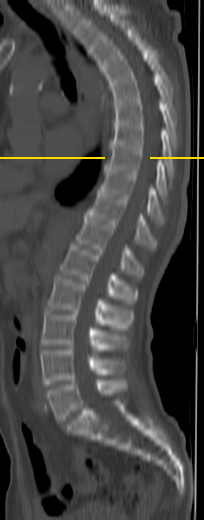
Sagittal CT along the spine; the yellow line, broken over the vertebra, marks the level of the next picture.
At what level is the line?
The line runs through the body of T9.
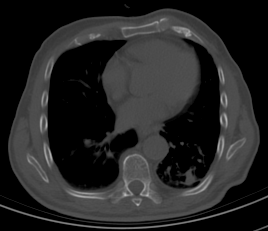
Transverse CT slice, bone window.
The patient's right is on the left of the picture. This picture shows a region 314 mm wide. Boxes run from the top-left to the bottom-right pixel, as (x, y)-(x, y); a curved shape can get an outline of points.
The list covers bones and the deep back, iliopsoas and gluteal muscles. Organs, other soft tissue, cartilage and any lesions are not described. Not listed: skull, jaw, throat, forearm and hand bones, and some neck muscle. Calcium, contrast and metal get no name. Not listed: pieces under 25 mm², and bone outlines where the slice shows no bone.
Part of T8: (132, 198)-(141, 205). T9 vertebra: (112, 154)-(160, 202). Left 4th rib: (186, 30)-(202, 43). Left 5th rib: (218, 68)-(224, 84). Left 6th rib at (221, 94)-(227, 108). The left 7th rib is at (220, 114)-(227, 128). Left 8th rib at (217, 137)-(223, 158). The left 9th rib is at outline (209, 176) (211, 176) (210, 181) (203, 190) (191, 195) (177, 195) (181, 192) (195, 188) and (151, 184)-(156, 191). Right 5th rib at (44, 59)-(52, 80). Right 6th rib at (41, 92)-(46, 107). Right 7th rib: (40, 116)-(46, 133). The right 8th rib is at (44, 145)-(52, 168). Right 9th rib: outline (121, 182) (121, 188) (104, 199) (80, 197) (68, 192) (68, 190) (72, 190) (87, 193) (108, 193) (114, 190). The sternum is at (122, 21)-(159, 37). Left scapula: (226, 138)-(245, 159). Right scapula: (27, 154)-(48, 182). Left deep back muscles at (142, 200)-(175, 212). The right deep back muscles are at (102, 200)-(133, 212).